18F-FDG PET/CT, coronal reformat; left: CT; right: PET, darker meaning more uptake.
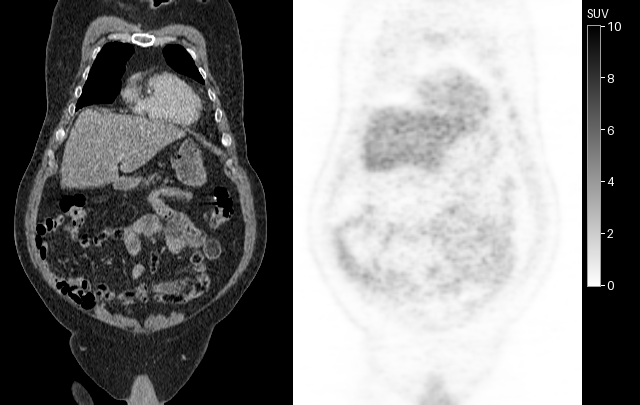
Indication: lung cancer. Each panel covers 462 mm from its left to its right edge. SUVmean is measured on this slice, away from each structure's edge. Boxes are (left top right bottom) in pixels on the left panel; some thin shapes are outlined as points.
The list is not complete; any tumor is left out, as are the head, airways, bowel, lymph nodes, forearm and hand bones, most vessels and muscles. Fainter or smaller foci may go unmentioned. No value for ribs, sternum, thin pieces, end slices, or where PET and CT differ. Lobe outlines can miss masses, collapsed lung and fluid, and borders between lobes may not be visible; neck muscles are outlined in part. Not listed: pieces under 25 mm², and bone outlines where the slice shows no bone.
The plane lies in the front part of the trunk.
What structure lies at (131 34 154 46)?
Sternum.
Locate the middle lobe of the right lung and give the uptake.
At (76 79 119 110); mean SUV 0.3, well below the liver.
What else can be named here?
Right ventricle: (134 73 199 125); mean SUV 2.2, below the liver
Liver: (60 109 184 188); mean SUV 2.7
Pancreas: (144 174 160 183)
Upper lobe of the right lung: (87 43 133 80); mean SUV 0.5, well below the liver
Upper lobe of the left lung: (163 47 203 83); mean SUV 0.3, well below the liver
Stomach with its contents: (170 141 206 186) and (113 176 141 188); mean SUV 0.9, well below the liver
Portal or splenic vein: (118 156 123 160)
Right ribs: (93 49 99 57) and (83 67 88 78) and (75 86 81 96) and (68 105 74 113) and (56 129 63 138)
Left ribs: (186 47 195 59) and (199 67 205 78) and (208 90 213 100) and (214 109 221 121) and (221 133 229 145)
Right atrium: (120 84 140 102); mean SUV 1.8, below the liver